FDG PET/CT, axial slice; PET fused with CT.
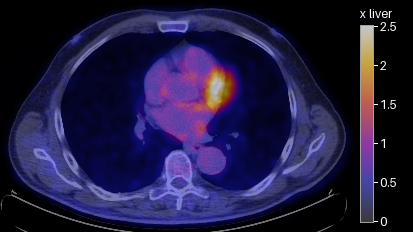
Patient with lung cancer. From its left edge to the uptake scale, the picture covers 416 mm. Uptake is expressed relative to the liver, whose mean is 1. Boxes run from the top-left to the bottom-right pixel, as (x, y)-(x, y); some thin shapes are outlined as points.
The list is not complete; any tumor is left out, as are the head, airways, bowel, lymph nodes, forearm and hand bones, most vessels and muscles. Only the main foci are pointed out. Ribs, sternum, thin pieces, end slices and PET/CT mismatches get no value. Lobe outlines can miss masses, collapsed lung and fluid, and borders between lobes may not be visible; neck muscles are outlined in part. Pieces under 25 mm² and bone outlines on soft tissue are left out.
The slice passes through the chest.
Left lower lobe, (203, 119)-(290, 189), mean uptake 0.3 times the liver's. The right lower lobe is at (67, 123)-(181, 192), mean uptake 0.3 times the liver's. Right middle lobe, (64, 34)-(177, 127), mean uptake 0.2 times the liver's. Left upper lobe (187, 32)-(290, 127): mean uptake 0.2 times the liver's. Right upper lobe (62, 93)-(103, 134) and outline (124, 34) (127, 36) (121, 42) (117, 55) (108, 61) (91, 61) (72, 83) (73, 74) (92, 52) and (163, 33)-(182, 40): mean uptake 0.2 times the liver's. Left atrium, (159, 105)-(207, 135), mean uptake 0.8 times the liver's. The right atrium is at (144, 61)-(166, 100), mean uptake 0.7 times the liver's. Right ventricle, (175, 47)-(215, 83), mean uptake 0.8 times the liver's. Aorta (196, 146)-(226, 174) and (164, 76)-(193, 101): mean uptake 0.7 times the liver's. Left deep back muscles (184, 195)-(219, 211): mean uptake 0.4 times the liver's. Right deep back muscles, (141, 195)-(174, 210), mean uptake 0.4 times the liver's. The left scapula is at outline (322, 134) (324, 137) (319, 147) (311, 152) (305, 160) (294, 169) (284, 173) (285, 170) (305, 158) (310, 144). Right scapula at outline (35, 149) (42, 149) (52, 159) (57, 170) (66, 179) (75, 182) (80, 187) (65, 181) (57, 173) (49, 160) (39, 158) (35, 155). The sternum is at (158, 20)-(187, 31). Vertebrae (parts of two levels) (149, 152)-(207, 199) and (177, 197)-(181, 208): mean uptake 0.7 times the liver's. The right ribs are at (71, 40)-(104, 72) and (55, 111)-(63, 139) and (64, 153)-(78, 174) and outline (92, 185) (113, 194) (126, 196) (143, 193) (144, 195) (119, 200) (105, 199) (92, 190). The left ribs are at (242, 34)-(273, 56) and (288, 90)-(295, 117) and (281, 138)-(292, 162) and outline (271, 174) (274, 174) (273, 178) (259, 192) (251, 195) (242, 195).